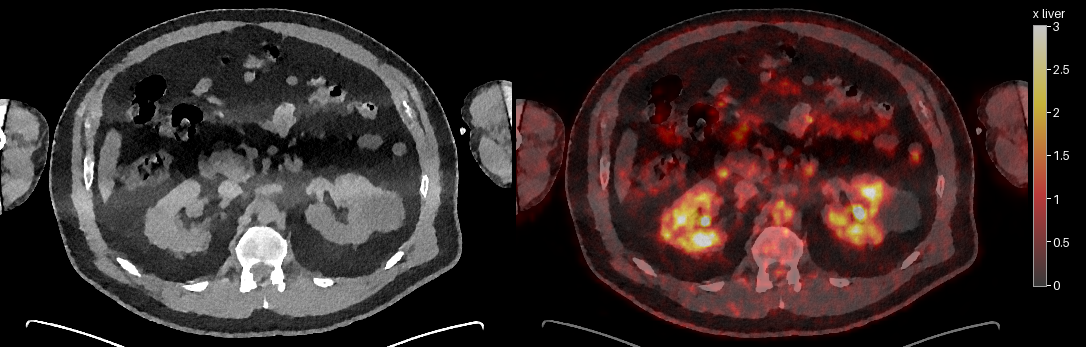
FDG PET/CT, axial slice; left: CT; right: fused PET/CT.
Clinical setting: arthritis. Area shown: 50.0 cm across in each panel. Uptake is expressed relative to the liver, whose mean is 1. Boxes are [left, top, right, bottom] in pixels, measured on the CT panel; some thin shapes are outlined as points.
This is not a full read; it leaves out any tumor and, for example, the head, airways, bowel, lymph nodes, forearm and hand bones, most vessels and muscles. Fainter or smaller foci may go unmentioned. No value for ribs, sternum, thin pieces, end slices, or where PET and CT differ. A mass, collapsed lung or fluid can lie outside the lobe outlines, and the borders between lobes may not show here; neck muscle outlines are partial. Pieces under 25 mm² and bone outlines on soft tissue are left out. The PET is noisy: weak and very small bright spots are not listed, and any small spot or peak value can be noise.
The slice passes through the abdomen.
Left kidney, [305, 175, 390, 243], mean uptake 1.3 times the liver's. Right kidney [144, 181, 209, 252]: mean uptake 1.9 times the liver's. Liver: [98, 130, 119, 198]. Pancreas [215, 150, 249, 180]: mean uptake 0.7 times the liver's. Aorta, [255, 199, 277, 223], mean uptake 1.4 times the liver's. Inferior vena cava [218, 181, 241, 198]: mean uptake 0.8 times the liver's. Left deep back muscles [274, 281, 364, 313]: mean uptake 0.3 times the liver's. Right deep back muscles, [164, 284, 257, 315], mean uptake 0.3 times the liver's. The right psoas is at [229, 253, 236, 266]. The vertebrae (parts of two levels) are at [236, 227, 286, 292] and [247, 281, 254, 291], mean uptake 0.8 times the liver's. Right ribs at [84, 163, 93, 187] and [117, 257, 139, 275] and [183, 282, 208, 290]. Left ribs at [421, 174, 427, 195] and [386, 251, 402, 267] and [313, 278, 333, 286].
Increased uptake in or close to the left kidney lies at [333, 225, 345, 234], [336, 206, 349, 221] and [345, 185, 364, 201]; highest among them: peak above 3 times the liver's mean, the top of the scale. On PET there is increased uptake at [158, 210, 177, 227], [175, 231, 200, 247] and [183, 216, 194, 226], in or next to the right kidney (brightest of these: peak above 3 times the liver's mean, the top of the scale).